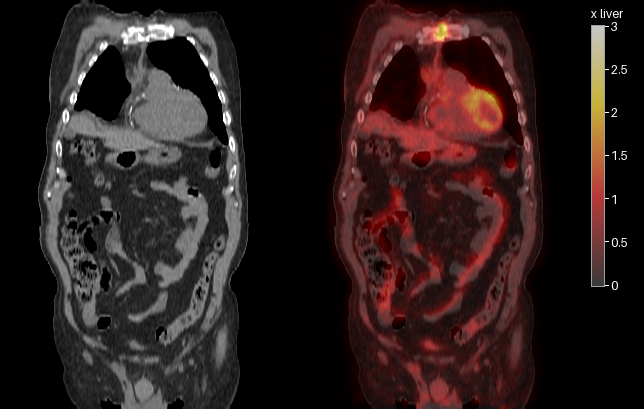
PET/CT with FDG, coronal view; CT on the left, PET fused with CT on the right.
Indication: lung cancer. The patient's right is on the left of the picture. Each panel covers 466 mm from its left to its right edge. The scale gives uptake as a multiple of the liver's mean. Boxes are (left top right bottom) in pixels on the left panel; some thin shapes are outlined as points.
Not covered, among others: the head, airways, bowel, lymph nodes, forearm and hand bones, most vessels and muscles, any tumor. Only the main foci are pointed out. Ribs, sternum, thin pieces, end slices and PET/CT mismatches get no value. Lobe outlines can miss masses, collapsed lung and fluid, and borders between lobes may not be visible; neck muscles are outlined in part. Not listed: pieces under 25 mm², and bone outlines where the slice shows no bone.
The plane lies in the front part of the trunk.
| Structure | Location | Uptake |
|---|---|---|
| urinary bladder | (131 343 135 349) | - |
| gallbladder | (65 128 75 139) | - |
| liver | outline 75,112 84,112 85,116 89,116 98,131 107,131 108,128 113,128 114,131 132,131 133,134 143,134 147,140 153,140 154,144 163,144 163,146 150,146 149,149 110,149 109,146 104,146 106,143 104,136 89,136 88,133 76,133 70,127 70,119 71,116 75,115 | here 0.9 times the whole liver's mean |
| right middle lobe | (75 84 129 118) | mean uptake 0.2 times the liver's |
| left upper lobe | outline 175,37 186,37 188,43 193,44 195,52 203,62 204,68 207,69 220,100 221,118 223,119 227,137 226,143 222,143 221,137 210,127 210,103 205,94 201,90 197,90 193,83 183,83 182,80 177,80 169,68 155,65 149,55 148,47 150,44 157,44 158,41 174,41 | mean uptake 0.2 times the liver's |
| right upper lobe | (81 47 127 86) | mean uptake 0.2 times the liver's |
| stomach | (144 147 181 164) and (105 150 140 168) | mean uptake 0.8 times the liver's |
| myocardium | (167 94 206 136) | mean uptake 1.3 times the liver's |
| left ventricle | (177 100 201 130) | mean uptake 1.2 times the liver's |
| right ventricle | (134 78 184 139) | mean uptake 0.8 times the liver's |
| pulmonary artery | (150 72 165 77) | - |
| sternum | (125 25 165 43) | - |
| right ribs | (100 41 107 52) and (89 56 96 65) and (78 72 84 83) and (70 94 76 102) and (62 109 68 124) and (56 140 61 155) | - |
| left ribs | (187 37 193 43) and (200 53 207 65) and (210 72 217 83) and (218 91 224 102) and (223 112 229 124) and (229 137 234 152) and (230 165 235 180) | - |
Focal uptake at the edge of the sternum, at (141 22 150 36): peak uptake 2.3 times the liver's mean.